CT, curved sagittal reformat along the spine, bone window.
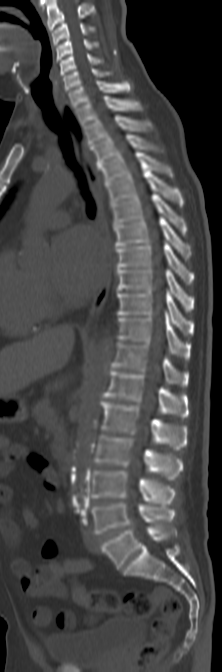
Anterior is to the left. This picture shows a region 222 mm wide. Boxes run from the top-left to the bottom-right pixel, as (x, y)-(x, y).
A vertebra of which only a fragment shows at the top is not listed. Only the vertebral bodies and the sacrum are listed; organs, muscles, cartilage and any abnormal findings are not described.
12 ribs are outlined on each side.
Numbering runs down from C1 and counts 12 vertebrae as thoracic, with or without ribs. That leaves six lumbar vertebrae above the sacrum. Such a spine can be numbered in other ways too.
Vertebral levels from the top down:
- C2: (45, 0)-(64, 29) (only partly shown)
- C3: (52, 27)-(68, 40)
- C4: (57, 44)-(71, 56)
- C5: (61, 59)-(74, 71)
- C6: (64, 74)-(79, 86)
- C7: (69, 90)-(85, 104)
- T1: (77, 106)-(94, 122)
- T2: (84, 122)-(105, 141)
- T3: (94, 141)-(115, 159)
- T4: (101, 158)-(125, 180)
- T5: (109, 177)-(135, 200)
- T6: (113, 200)-(141, 221)
- T7: (116, 222)-(147, 245)
- T8: (119, 246)-(150, 266)
- T9: (119, 270)-(152, 290)
- T10: (119, 294)-(152, 314)
- T11: (119, 318)-(152, 340)
- T12: (114, 345)-(147, 368)
- L1: (109, 372)-(142, 398)
- L2: (104, 404)-(138, 431)
- L3: (97, 437)-(130, 464)
- L4: (92, 471)-(125, 497)
- L5: (94, 504)-(127, 530)
- L6: (103, 531)-(136, 564)
- Sacrum and coccyx: (122, 546)-(198, 659)